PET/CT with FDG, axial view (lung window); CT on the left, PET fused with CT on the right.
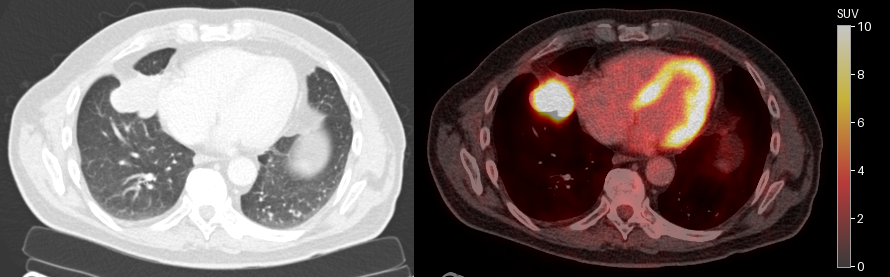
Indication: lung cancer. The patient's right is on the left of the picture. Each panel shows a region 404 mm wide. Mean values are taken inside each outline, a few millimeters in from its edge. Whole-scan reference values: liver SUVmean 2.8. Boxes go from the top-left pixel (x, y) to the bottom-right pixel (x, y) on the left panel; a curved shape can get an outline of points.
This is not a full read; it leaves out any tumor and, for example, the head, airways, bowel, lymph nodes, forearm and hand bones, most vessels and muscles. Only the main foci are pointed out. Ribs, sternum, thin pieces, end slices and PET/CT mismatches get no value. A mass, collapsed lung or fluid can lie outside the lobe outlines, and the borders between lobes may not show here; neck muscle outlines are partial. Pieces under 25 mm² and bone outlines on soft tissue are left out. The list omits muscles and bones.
The slice passes through the chest.
Lower lobe of the left lung, (241, 115) to (352, 228), mean SUV 0.9, well below the liver. Lower lobe of the right lung, (76, 97) to (194, 221), mean SUV 0.8, well below the liver. The middle lobe of the right lung is at (133, 48) to (175, 74) and (82, 75) to (115, 101), mean SUV 0.7, well below the liver. Upper lobe of the left lung (306, 66) to (349, 117): mean SUV 0.4, well below the liver. Heart muscle outline (264, 57) (289, 60) (297, 71) (300, 88) (294, 110) (280, 133) (265, 144) (250, 145) (244, 138) (262, 134) (286, 107) (292, 90) (287, 69) (278, 64) (264, 67) (248, 88) (226, 105) (223, 114) (219, 113) (218, 100) (239, 75): mean SUV 9.3, well above the liver. Left atrium (210, 117) to (243, 147): mean SUV 3.2, similar to the liver. The right atrium is at (147, 72) to (215, 142), mean SUV 2.5, similar to the liver. Left ventricle, (224, 65) to (291, 137), mean SUV 5.2, above the liver. The right ventricle is at (186, 46) to (265, 104), mean SUV 2.6, similar to the liver. Aorta (227, 157) to (255, 185): mean SUV 2.0, below the liver.
There is a focus of increased uptake in the right lung field, in or next to the middle lobe of the right lung (peak above the display maximum of SUV 10), at (113, 75) to (148, 124).